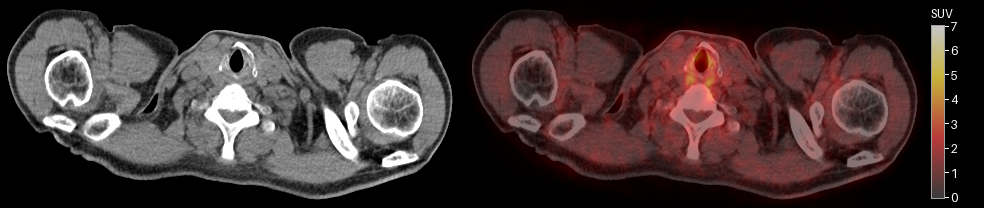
[18F]FDG PET/CT, transverse slice; CT on the left, PET fused with CT on the right.
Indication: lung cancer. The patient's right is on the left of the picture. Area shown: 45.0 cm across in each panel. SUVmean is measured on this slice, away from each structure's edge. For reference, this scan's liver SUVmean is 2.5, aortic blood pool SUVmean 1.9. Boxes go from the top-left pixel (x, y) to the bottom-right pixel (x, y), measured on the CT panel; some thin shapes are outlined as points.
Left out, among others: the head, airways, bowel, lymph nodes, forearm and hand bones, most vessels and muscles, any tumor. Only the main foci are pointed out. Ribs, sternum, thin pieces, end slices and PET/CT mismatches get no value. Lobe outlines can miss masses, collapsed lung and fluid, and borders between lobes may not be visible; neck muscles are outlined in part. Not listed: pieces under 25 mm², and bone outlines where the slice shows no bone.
Lower neck.
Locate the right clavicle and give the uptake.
At (84, 113) to (120, 139); SUVmean 0.7.
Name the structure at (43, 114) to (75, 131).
Right scapula, SUVmean 0.4.
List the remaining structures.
Left scapula: (345, 103) to (358, 141) and (383, 151) to (416, 167); SUVmean 0.5
Right thyroid lobe: (207, 69) to (217, 80)
Right humerus: (44, 50) to (92, 107); SUVmean 0.5
Left deep back muscles (part): (237, 129) to (267, 157); SUVmean 1.1
Right deep back muscles (part): (189, 121) to (219, 150); SUVmean 1.2
Left clavicle: (324, 107) to (357, 159); SUVmean 0.8
Vertebrae (parts of two levels): outline (232, 84) (245, 92) (251, 101) (250, 110) (218, 107) (217, 113) (231, 124) (256, 112) (257, 122) (241, 128) (234, 135) (231, 143) (233, 156) (226, 157) (223, 156) (224, 134) (220, 126) (206, 117) (207, 108) (194, 108) (192, 101) (208, 103) (210, 108) (214, 98) and (255, 104) to (271, 114) and (263, 121) to (273, 130); SUVmean 1.6
Left humerus: (367, 80) to (422, 135); SUVmean 0.5
A focus of increased uptake lies in the lower neck, near the midline, next to the spine, at (222, 75) to (228, 82); peak SUV 3.9 in this picture.